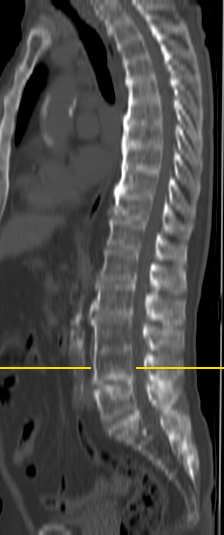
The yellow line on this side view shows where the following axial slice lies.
The slice is at L4.
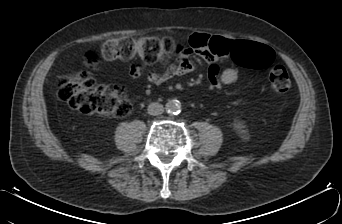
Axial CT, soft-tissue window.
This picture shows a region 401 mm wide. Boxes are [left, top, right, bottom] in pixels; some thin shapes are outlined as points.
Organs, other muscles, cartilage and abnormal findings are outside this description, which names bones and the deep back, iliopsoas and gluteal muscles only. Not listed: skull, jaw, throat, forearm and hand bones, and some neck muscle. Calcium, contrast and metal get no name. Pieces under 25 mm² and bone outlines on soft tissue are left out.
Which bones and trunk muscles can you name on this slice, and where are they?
L4 vertebra: outline 160,122 174,122 183,126 191,157 201,165 195,164 189,168 186,159 174,165 168,174 169,194 166,197 160,193 164,184 161,170 147,157 141,161 136,160 145,152 151,127. Left deep back muscles: [172, 169, 222, 199]. Right deep back muscles at [109, 166, 159, 199]. Left psoas at [197, 123, 220, 156]. Right psoas at [117, 121, 145, 152].